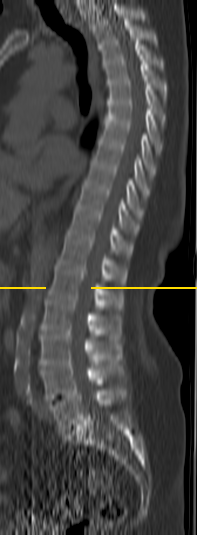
Sagittal CT along the spine; the yellow line, broken over the vertebra, marks the level of the next picture.
Level: L1.
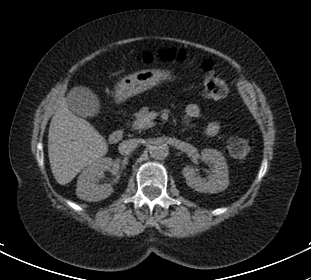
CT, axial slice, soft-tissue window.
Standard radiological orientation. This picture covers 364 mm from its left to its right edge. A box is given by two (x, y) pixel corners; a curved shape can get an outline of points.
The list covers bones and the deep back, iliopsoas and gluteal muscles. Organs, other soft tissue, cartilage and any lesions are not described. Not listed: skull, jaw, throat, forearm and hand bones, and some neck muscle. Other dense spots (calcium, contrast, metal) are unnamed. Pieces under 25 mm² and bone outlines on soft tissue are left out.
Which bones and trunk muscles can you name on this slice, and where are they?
Anatomy:
- L1: (125, 163)-(179, 210)
- Left rib 10: (258, 160)-(266, 179)
- Left rib 11: (212, 208)-(226, 214)
- Right rib 10: (37, 145)-(42, 165)
- Right rib 11: (67, 201)-(80, 209)
- Left paraspinal muscles: (156, 205)-(205, 235)
- Right paraspinal muscles: (96, 207)-(146, 234)
- Left psoas muscle: (172, 186)-(175, 192)
- Right psoas muscle: (128, 180)-(133, 190)